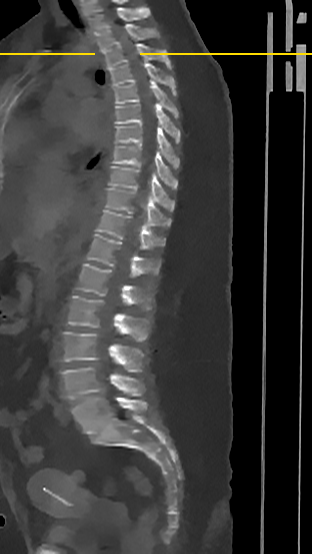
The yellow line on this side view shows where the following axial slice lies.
The line runs through the body of T3.
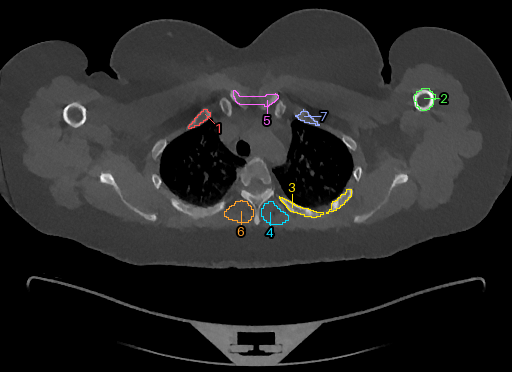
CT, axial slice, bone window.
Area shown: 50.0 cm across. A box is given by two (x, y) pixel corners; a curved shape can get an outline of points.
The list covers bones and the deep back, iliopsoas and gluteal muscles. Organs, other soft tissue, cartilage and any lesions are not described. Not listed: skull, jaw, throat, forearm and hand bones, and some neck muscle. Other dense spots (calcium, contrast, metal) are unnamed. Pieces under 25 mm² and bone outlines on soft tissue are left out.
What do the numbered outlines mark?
1: right 1st rib
2: left humerus
3: left 4th rib
4: left deep back muscles
5: sternum
6: right deep back muscles
7: left 1st rib
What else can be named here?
T3 vertebra: (242, 160)-(271, 185) and outline (241, 191) (253, 197) (272, 194) (272, 198) (260, 206) (258, 224) (255, 224) (255, 211) (252, 205) (242, 198)
Part of T4: (276, 203)-(284, 212) and (264, 189)-(272, 195)
Left 2nd rib: (343, 135)-(356, 150)
Left 3rd rib: (354, 168)-(360, 180)
Right 2nd rib: (152, 140)-(165, 159)
Right 3rd rib: (152, 175)-(160, 188)
Right 4th rib: (172, 198)-(226, 217)
Left clavicle: (276, 102)-(283, 115)
Right clavicle: (222, 99)-(229, 112)
Right humerus: (61, 100)-(85, 127)
Left scapula: outline (399, 174) (406, 174) (407, 182) (394, 188) (387, 201) (374, 215) (364, 221) (356, 221) (356, 217) (372, 213) (384, 202) (394, 179)
Right scapula: outline (106, 173) (111, 174) (123, 199) (141, 213) (154, 214) (154, 221) (144, 219) (133, 212) (111, 187) (104, 185) (100, 176)